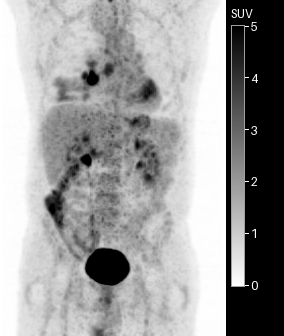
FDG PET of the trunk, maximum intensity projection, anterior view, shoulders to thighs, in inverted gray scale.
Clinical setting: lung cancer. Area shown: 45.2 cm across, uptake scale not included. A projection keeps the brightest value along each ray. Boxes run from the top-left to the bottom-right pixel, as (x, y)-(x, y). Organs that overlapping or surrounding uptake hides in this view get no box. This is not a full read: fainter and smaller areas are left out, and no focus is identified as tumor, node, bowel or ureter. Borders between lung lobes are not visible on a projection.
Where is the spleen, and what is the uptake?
At (132, 115)-(182, 156); projected value about SUV 1.9.
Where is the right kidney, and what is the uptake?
At (58, 125)-(96, 192); peak above SUV 5, the top of the scale.
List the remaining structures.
Heart: (86, 65)-(163, 116); peak SUV 4.9 in this picture
Left kidney: (125, 133)-(165, 198); peak above SUV 5, the top of the scale
Urinary bladder: (83, 248)-(131, 288); peak above SUV 5, the top of the scale
Liver: (39, 102)-(142, 198); projected value about SUV 2.2
Increased uptake in the chest covers (80, 55)-(124, 86) (peak above SUV 5, the top of the scale). A focus of increased uptake lies in the chest, at (126, 70)-(129, 73); peak above SUV 5, the top of the scale. There is a focus of increased uptake in the chest, near the midline (peak SUV 3.6 in this picture), at (103, 39)-(113, 57). Focal uptake in the chest, right of the midline, at (56, 79)-(72, 102): peak SUV 3.4 in this picture. There is a focus of increased uptake in the chest, right of the midline (peak SUV 3.3 in this picture), at (74, 85)-(88, 91). Focal uptake in the chest, right of the midline, at (82, 92)-(89, 101): peak SUV 3.2 in this picture.
Further areas of uptake project over the abdomen or pelvis at (45, 190)-(63, 227) and (73, 163)-(79, 171); brightest of these: peak above SUV 5, the top of the scale.